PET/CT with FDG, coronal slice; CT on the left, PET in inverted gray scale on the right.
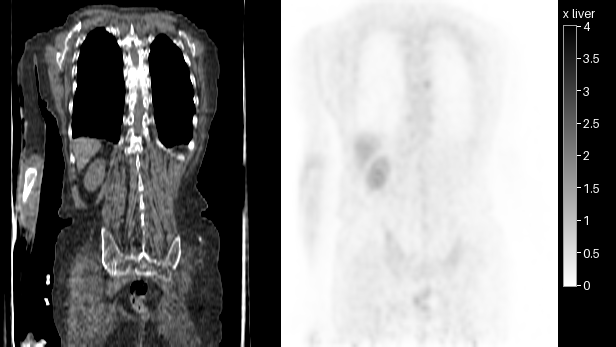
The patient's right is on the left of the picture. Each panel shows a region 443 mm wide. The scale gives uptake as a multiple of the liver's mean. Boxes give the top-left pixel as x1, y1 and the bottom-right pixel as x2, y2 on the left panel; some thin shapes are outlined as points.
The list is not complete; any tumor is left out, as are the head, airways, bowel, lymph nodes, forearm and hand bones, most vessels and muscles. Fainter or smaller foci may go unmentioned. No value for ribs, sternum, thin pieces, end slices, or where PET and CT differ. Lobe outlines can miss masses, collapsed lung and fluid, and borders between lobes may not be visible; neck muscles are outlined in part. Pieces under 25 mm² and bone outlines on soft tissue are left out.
The plane lies in the back part of the trunk.
Outlined structures:
Right kidney: x1=84 y1=159 x2=105 y2=190; mean uptake 1.2 times the liver's
Liver: x1=73 y1=138 x2=100 y2=171; here 1.0 times the whole liver's mean
Left lower lobe: x1=149 y1=34 x2=194 y2=146; mean uptake 0.1 times the liver's
Right lower lobe: x1=72 y1=38 x2=124 y2=143; mean uptake 0.1 times the liver's
Right upper lobe: x1=78 y1=28 x2=112 y2=65; mean uptake 0.2 times the liver's
Left deep back muscles: x1=141 y1=144 x2=177 y2=255 and x1=134 y1=19 x2=147 y2=37; mean uptake 0.3 times the liver's
Right deep back muscles: x1=102 y1=156 x2=140 y2=252 and x1=111 y1=16 x2=129 y2=37; mean uptake 0.3 times the liver's
Left gluteus maximus: x1=158 y1=247 x2=198 y2=346; mean uptake 0.3 times the liver's
Right gluteus maximus: x1=68 y1=244 x2=114 y2=346; mean uptake 0.3 times the liver's
Left ilium: x1=167 y1=238 x2=180 y2=268; mean uptake 0.6 times the liver's
Right ilium: x1=101 y1=228 x2=120 y2=274; mean uptake 0.6 times the liver's
Sacrum: outline 142,244 144,252 149,259 156,259 157,263 165,263 170,272 168,280 158,277 157,274 136,274 134,269 138,263 134,262 133,258 129,259 127,274 114,274 114,263 118,263 119,259 124,259 125,256 131,256 132,253 133,256 138,256 142,252; mean uptake 0.5 times the liver's
Left scapula: outline 179,31 184,31 186,37 190,38 189,43 193,44 194,55 192,55 186,38 180,37
Right scapula: outline 78,22 80,22 79,30 74,30 69,40 66,41 66,52 63,53 62,62 61,65 59,65 56,58 57,53 63,52 67,34 73,30
Vertebrae (parts of 13 levels): x1=130 y1=25 x2=133 y2=33 and x1=114 y1=28 x2=118 y2=33 and x1=125 y1=34 x2=137 y2=40 and x1=123 y1=41 x2=130 y2=49 and x1=134 y1=41 x2=146 y2=49 and x1=127 y1=50 x2=144 y2=71 and x1=139 y1=69 x2=146 y2=80 and x1=128 y1=72 x2=132 y2=83 and x1=128 y1=81 x2=147 y2=96 and x1=129 y1=97 x2=135 y2=108 and x1=143 y1=97 x2=148 y2=108 and x1=128 y1=113 x2=132 y2=124 and x1=142 y1=113 x2=148 y2=127 and x1=125 y1=128 x2=142 y2=152 and x1=144 y1=128 x2=148 y2=140 and x1=125 y1=147 x2=128 y2=155 and x1=136 y1=153 x2=139 y2=168 and x1=138 y1=175 x2=142 y2=190 and x1=140 y1=194 x2=143 y2=208 and x1=141 y1=213 x2=143 y2=224
Right ribs: x1=107 y1=28 x2=113 y2=33 and x1=76 y1=34 x2=84 y2=46 and x1=118 y1=38 x2=121 y2=46 and x1=73 y1=53 x2=77 y2=62 and x1=123 y1=53 x2=126 y2=62 and x1=73 y1=66 x2=76 y2=74 and x1=124 y1=69 x2=126 y2=77 and x1=73 y1=81 x2=75 y2=93 and x1=125 y1=94 x2=128 y2=102 and x1=69 y1=100 x2=72 y2=115 and x1=123 y1=116 x2=127 y2=124 and x1=68 y1=125 x2=71 y2=137 and x1=119 y1=138 x2=122 y2=143 and x1=70 y1=153 x2=73 y2=162
Left ribs: x1=147 y1=38 x2=152 y2=40 and x1=174 y1=41 x2=183 y2=49 and x1=144 y1=50 x2=148 y2=58 and x1=184 y1=53 x2=190 y2=65 and x1=145 y1=63 x2=148 y2=71 and x1=191 y1=75 x2=195 y2=87 and x1=147 y1=78 x2=150 y2=87 and x1=149 y1=94 x2=151 y2=102 and x1=194 y1=97 x2=198 y2=105 and x1=193 y1=116 x2=196 y2=124 and x1=149 y1=116 x2=153 y2=121 and x1=156 y1=138 x2=162 y2=146 and x1=189 y1=141 x2=193 y2=149 and x1=179 y1=156 x2=184 y2=162